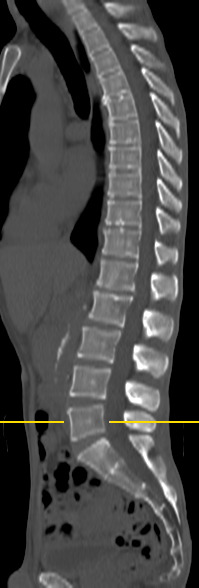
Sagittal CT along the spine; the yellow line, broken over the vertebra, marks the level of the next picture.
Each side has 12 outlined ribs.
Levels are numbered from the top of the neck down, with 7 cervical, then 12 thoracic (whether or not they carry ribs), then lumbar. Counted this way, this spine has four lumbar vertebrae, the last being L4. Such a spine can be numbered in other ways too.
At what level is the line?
Level: L4.
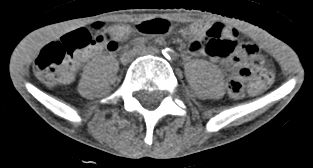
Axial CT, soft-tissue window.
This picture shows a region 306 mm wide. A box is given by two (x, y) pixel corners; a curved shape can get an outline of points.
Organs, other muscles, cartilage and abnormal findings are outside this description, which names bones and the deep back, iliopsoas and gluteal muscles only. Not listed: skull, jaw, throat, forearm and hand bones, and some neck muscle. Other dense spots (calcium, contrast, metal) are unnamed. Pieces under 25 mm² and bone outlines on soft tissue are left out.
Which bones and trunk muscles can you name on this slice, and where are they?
Labeled structures:
L4 vertebra: outline (148, 55) (167, 61) (176, 83) (170, 88) (132, 89) (130, 96) (148, 112) (156, 110) (166, 98) (182, 110) (182, 114) (168, 113) (157, 118) (150, 143) (145, 140) (148, 127) (139, 111) (126, 109) (121, 96) (114, 102) (102, 102) (122, 88) (131, 64)
Left ilium: outline (291, 78) (296, 78) (296, 82) (284, 96) (235, 117) (214, 131) (206, 129) (206, 124) (215, 115) (253, 103)
Right ilium: outline (25, 83) (76, 110) (81, 120) (74, 122) (55, 113) (28, 91)
Left deep back muscles: (157, 120)-(202, 156)
Right deep back muscles: (89, 110)-(144, 154)
Left gluteus medius: (239, 115)-(251, 122)
Left psoas: (183, 60)-(224, 97)
Right psoas: (78, 55)-(119, 97)